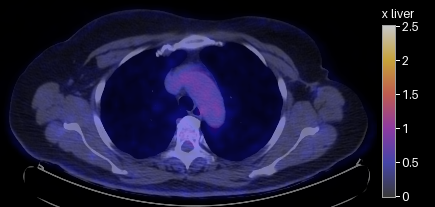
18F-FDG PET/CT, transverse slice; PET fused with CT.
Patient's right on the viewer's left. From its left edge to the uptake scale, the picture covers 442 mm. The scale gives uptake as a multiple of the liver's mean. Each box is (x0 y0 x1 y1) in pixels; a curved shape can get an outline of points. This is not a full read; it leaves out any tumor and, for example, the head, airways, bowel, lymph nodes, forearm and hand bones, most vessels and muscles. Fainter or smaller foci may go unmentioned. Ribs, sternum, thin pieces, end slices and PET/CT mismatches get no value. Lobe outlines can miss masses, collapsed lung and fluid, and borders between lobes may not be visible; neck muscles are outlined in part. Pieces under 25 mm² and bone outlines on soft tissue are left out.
The slice passes through the chest.
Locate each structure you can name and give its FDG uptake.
| Structure | Location | Uptake |
|---|---|---|
| left lower lobe | (204 135 255 159) | - |
| left upper lobe | (201 44 281 150) | mean uptake 0.2 times the liver's |
| right upper lobe | (101 50 185 157) | mean uptake 0.2 times the liver's |
| aorta | (185 71 225 125) | mean uptake 0.7 times the liver's |
| left deep back muscles | (191 159 213 174) | mean uptake 0.3 times the liver's |
| right deep back muscles | (158 158 183 173) | mean uptake 0.3 times the liver's |
| left scapula | outline 306,127 315,127 317,130 313,134 304,136 276,163 273,172 250,175 254,170 267,166 285,154 296,143 301,131 | - |
| right scapula | outline 65,123 76,123 86,143 92,149 126,172 113,171 109,162 91,150 77,131 67,129 64,126 | - |
| sternum | (173 34 212 49) | - |
| vertebrae (parts of two levels) | (183 117 195 121) and outline 186,120 197,125 197,143 212,157 211,161 197,156 186,167 175,156 163,157 164,153 175,148 178,125 | mean uptake 0.6 times the liver's |
| right ribs | (120 48 143 64) and (96 80 103 102) and (94 116 112 149) | - |
| left ribs | (245 44 265 63) and (278 78 286 99) and (267 117 284 150) and (200 136 208 147) | - |